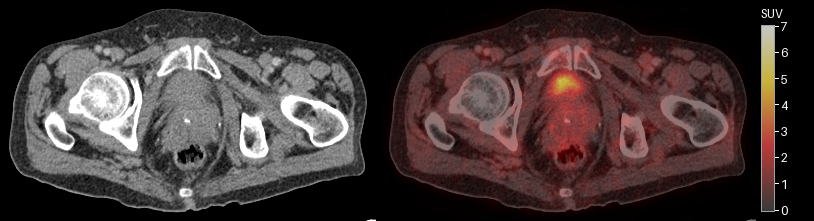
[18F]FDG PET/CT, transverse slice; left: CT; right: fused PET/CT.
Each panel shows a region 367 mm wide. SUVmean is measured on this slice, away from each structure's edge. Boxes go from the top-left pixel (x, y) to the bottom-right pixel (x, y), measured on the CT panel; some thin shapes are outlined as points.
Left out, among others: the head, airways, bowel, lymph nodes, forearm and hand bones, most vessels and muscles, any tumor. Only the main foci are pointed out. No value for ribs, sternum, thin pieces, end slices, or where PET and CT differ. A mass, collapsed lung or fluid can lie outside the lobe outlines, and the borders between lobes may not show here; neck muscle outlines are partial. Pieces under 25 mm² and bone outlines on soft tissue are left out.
Pelvic level.
Urinary bladder, (163, 70) to (210, 106), peak SUV 5.3 in this picture. Left femoral artery at (273, 58) to (280, 65). The right femoral artery is at (95, 46) to (101, 51) and (104, 49) to (109, 54). Right femoral vein at (110, 47) to (123, 59). The left gluteus maximus is at outline (342, 146) (351, 150) (351, 156) (338, 165) (220, 193) (205, 191) (208, 181) (241, 167) (317, 154), SUVmean 0.6. Right gluteus maximus, outline (33, 141) (40, 141) (62, 154) (134, 167) (157, 180) (166, 189) (166, 196) (142, 193) (95, 174) (62, 173) (41, 168) (31, 159), SUVmean 0.7. Right gluteus medius (27, 104) to (44, 137): SUVmean 0.7. The left iliopsoas is at (284, 64) to (312, 91), SUVmean 0.9. The right iliopsoas is at (59, 50) to (100, 71), SUVmean 0.9. Left ischium, (239, 112) to (268, 157), SUVmean 0.9. Left pubic bone (195, 44) to (220, 77): SUVmean 1.0. The right acetabulum and ischium are at outline (132, 78) (137, 80) (141, 95) (135, 149) (127, 148) (99, 128) (101, 121) (118, 117) (132, 105) (135, 100), SUVmean 0.8. The right pubic bone is at (158, 46) to (191, 76), SUVmean 1.3. Coccyx or lowest sacrum: (179, 187) to (191, 196). The left femur is at (279, 94) to (347, 146), SUVmean 0.4. Right femur, (69, 71) to (129, 122) and (45, 113) to (73, 148), SUVmean 0.3.
Increased uptake in or close to the urinary bladder lies at (177, 77) to (193, 89); peak SUV 5.3 in this picture.